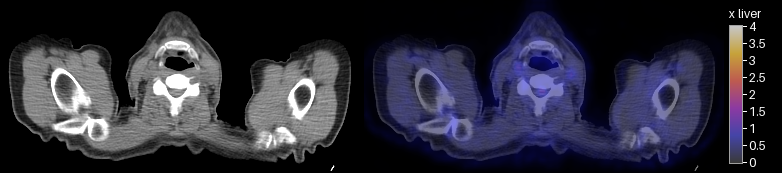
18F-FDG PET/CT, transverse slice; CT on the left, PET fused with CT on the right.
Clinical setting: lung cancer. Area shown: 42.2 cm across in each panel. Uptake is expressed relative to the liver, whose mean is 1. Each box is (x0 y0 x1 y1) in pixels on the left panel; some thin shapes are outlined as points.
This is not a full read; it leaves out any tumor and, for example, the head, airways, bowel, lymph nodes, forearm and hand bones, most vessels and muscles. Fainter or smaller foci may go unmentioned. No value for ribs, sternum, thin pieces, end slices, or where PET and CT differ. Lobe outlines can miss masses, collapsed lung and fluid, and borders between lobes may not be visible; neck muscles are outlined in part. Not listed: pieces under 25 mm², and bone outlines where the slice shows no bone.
Middle of the neck.
The left clavicle is at (263 136 270 144). Right clavicle (87 119 106 137): mean uptake 0.4 times the liver's. Left humerus (289 77 315 118): mean uptake 0.3 times the liver's. Right humerus, (51 67 89 114), mean uptake 0.2 times the liver's. The left scapula is at (279 128 293 141). Right scapula, (56 111 89 132), mean uptake 0.3 times the liver's. Cervical vertebrae (parts of two levels): (169 74 183 83) and outline 184,77 191,78 188,80 189,85 198,84 198,93 185,96 177,113 173,115 171,101 166,95 156,93 153,86 156,81 160,81 167,93 177,99 185,93 187,87 172,87 166,81 169,78 174,84.